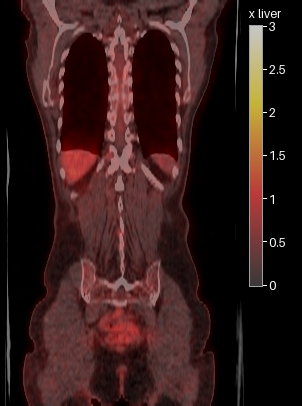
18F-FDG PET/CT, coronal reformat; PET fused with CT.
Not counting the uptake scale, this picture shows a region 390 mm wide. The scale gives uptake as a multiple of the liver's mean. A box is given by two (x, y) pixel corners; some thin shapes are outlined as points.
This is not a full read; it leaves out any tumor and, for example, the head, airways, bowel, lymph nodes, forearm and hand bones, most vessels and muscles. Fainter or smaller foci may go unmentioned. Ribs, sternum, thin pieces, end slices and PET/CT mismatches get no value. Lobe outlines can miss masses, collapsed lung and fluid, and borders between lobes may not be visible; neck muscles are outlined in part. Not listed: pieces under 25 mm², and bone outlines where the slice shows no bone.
The plane lies in the back part of the trunk.
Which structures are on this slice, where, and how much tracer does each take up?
On this slice:
- Liver: (63, 150)-(94, 183); mean uptake on this slice 1.1 times the whole liver's mean
- Left lower lobe: (132, 47)-(176, 158); mean uptake 0.3 times the liver's
- Right lower lobe: (61, 47)-(107, 152); mean uptake 0.3 times the liver's
- Left upper lobe: (138, 31)-(171, 55)
- Right upper lobe: (70, 34)-(100, 52)
- Spleen: (153, 153)-(171, 171)
- Left deep back muscles: (124, 166)-(158, 277) and (122, 9)-(137, 33); mean uptake 0.3 times the liver's
- Right deep back muscles: (81, 178)-(118, 277) and (99, 9)-(116, 36); mean uptake 0.3 times the liver's
- Left gluteus maximus: (148, 278)-(193, 399); mean uptake 0.3 times the liver's
- Right gluteus maximus: (41, 278)-(92, 402); mean uptake 0.3 times the liver's
- Right gluteus medius: (70, 262)-(79, 280)
- Left ilium: (146, 262)-(159, 305); mean uptake 0.5 times the liver's
- Right ilium: (81, 259)-(95, 302); mean uptake 0.5 times the liver's
- Sacrum: outline (121, 265) (123, 265) (124, 269) (122, 277) (126, 283) (134, 284) (135, 281) (141, 281) (142, 286) (151, 294) (151, 305) (144, 305) (143, 302) (133, 302) (133, 300) (140, 299) (137, 290) (125, 289) (123, 283) (118, 284) (116, 293) (129, 294) (129, 302) (126, 302) (125, 305) (114, 305) (113, 302) (89, 302) (89, 290) (93, 290) (99, 281) (108, 281) (109, 284) (113, 284) (114, 281) (122, 277); mean uptake 0.5 times the liver's
- Left scapula: outline (188, 0) (197, 0) (197, 2) (193, 3) (190, 18) (184, 28) (189, 53) (190, 84) (189, 99) (184, 102) (184, 94) (188, 86) (187, 47) (180, 31) (176, 30) (175, 27) (169, 27) (169, 22) (173, 22) (174, 25) (175, 22) (181, 21) (188, 8); mean uptake 0.3 times the liver's
- Right scapula: outline (42, 0) (53, 0) (57, 18) (64, 25) (77, 25) (73, 30) (63, 30) (55, 44) (48, 78) (51, 105) (45, 105) (43, 102) (43, 84) (48, 77) (53, 47) (59, 28) (51, 18) (50, 12)
- Vertebrae (parts of 15 levels): (117, 16)-(120, 21) and (114, 28)-(124, 36) and (103, 37)-(117, 46) and (120, 37)-(135, 46) and (111, 47)-(113, 65) and (124, 47)-(126, 61) and (111, 66)-(117, 80) and (123, 66)-(128, 80) and (111, 81)-(129, 96) and (110, 97)-(128, 111) and (110, 112)-(116, 127) and (124, 112)-(129, 124) and (109, 128)-(113, 140) and (125, 128)-(130, 140) and (106, 144)-(134, 171) and (106, 166)-(110, 177) and (130, 169)-(134, 171) and (115, 175)-(123, 190) and (118, 197)-(122, 211) and (120, 215)-(123, 230) and (119, 234)-(123, 246) and (119, 247)-(123, 258)
- Right ribs: (80, 28)-(83, 30) and (93, 34)-(101, 40) and (105, 47)-(108, 55) and (61, 50)-(67, 61) and (108, 62)-(110, 71) and (59, 69)-(63, 77) and (108, 78)-(110, 83) and (59, 84)-(63, 93) and (60, 97)-(63, 108) and (58, 119)-(61, 127) and (105, 131)-(108, 140) and (56, 141)-(60, 152) and (97, 162)-(102, 171) and (60, 169)-(63, 177) and (70, 191)-(76, 199)
- Left ribs: (150, 22)-(168, 33) and (136, 31)-(143, 36) and (171, 44)-(178, 55) and (129, 47)-(133, 55) and (176, 59)-(180, 71) and (127, 59)-(131, 68) and (176, 75)-(180, 86) and (129, 75)-(132, 83) and (176, 94)-(179, 105) and (129, 94)-(132, 102) and (130, 112)-(132, 121) and (176, 116)-(179, 127) and (134, 134)-(137, 140) and (177, 137)-(181, 149) and (173, 166)-(177, 177) and outline (141, 166) (145, 166) (145, 168) (151, 172) (153, 177) (156, 178) (160, 184) (162, 184) (162, 190) (158, 190) (157, 186) (153, 186) (151, 181) (148, 180) (144, 174)